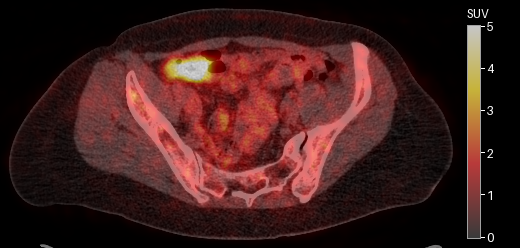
PET/CT with FDG, axial slice; PET fused with CT.
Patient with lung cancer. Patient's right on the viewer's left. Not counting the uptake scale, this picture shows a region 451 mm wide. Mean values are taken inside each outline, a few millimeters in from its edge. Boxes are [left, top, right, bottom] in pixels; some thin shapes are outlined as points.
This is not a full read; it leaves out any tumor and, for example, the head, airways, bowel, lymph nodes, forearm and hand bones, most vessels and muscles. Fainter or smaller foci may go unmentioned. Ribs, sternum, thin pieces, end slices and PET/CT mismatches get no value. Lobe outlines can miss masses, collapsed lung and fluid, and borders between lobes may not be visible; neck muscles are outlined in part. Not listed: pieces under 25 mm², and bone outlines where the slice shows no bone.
The slice passes through the pelvis.
Outlined structures:
Right iliac artery: [186, 88, 196, 100]
Left iliac vein: [286, 102, 299, 123]
Right iliac vein: [183, 97, 200, 116]; SUVmean about 1.8
Left deep back muscles: [260, 193, 291, 207]; SUVmean about 1.0
Right deep back muscles: [217, 196, 243, 207]
Right gluteus maximus: outline 83,147 117,151 179,185 194,200 181,200 145,181 98,166 86,155; SUVmean about 0.5
Left gluteus medius: outline 378,70 386,74 393,87 390,124 382,138 362,158 339,175 326,177 324,167 338,137 374,103; SUVmean about 0.7
Right gluteus medius: outline 95,73 105,77 109,118 124,133 162,154 169,172 126,150 83,146 78,135 78,113 84,88; SUVmean about 0.7
Right gluteus minimus: outline 112,68 119,68 122,73 123,103 145,131 146,138 127,130 110,109 107,85; SUVmean about 0.9
Left iliopsoas: [295, 54, 357, 124]; SUVmean about 0.8
Right iliopsoas: [127, 56, 183, 118]; SUVmean about 1.0
Left ilium: outline 352,42 359,42 368,50 366,70 370,79 370,96 362,109 336,134 323,161 316,189 308,200 300,201 292,192 292,184 303,170 307,131 333,122 351,106 357,95 358,77; SUVmean about 1.6
Right ilium: outline 129,71 134,73 149,101 174,128 180,140 193,151 199,168 197,190 205,196 205,201 198,201 180,183 160,148 130,112 126,92; SUVmean about 1.6
Sacrum: outline 297,134 302,136 297,148 299,169 286,179 282,189 260,193 249,206 245,198 232,195 232,191 256,193 266,186 265,178 248,186 234,178 224,178 226,189 220,197 201,189 198,184 201,170 197,156 218,170 242,173 279,161 287,142; SUVmean about 1.3
There is increased uptake outside the named organs at [172, 60, 208, 80] (peak over SUV 5, where the scale ends).